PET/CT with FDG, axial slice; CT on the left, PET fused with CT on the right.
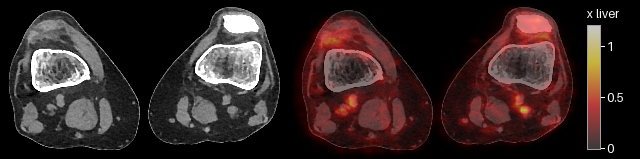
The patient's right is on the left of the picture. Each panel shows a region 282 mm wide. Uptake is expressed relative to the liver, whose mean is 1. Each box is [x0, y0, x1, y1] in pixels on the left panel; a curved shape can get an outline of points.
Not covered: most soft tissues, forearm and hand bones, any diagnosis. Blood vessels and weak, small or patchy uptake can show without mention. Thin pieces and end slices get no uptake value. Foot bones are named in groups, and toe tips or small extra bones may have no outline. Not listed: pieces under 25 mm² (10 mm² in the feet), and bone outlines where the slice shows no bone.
Thigh level.
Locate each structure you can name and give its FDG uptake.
On this slice:
Left femur: [194, 39, 263, 89]; about 0.1 x liver
Right femur: [30, 48, 89, 90]; about 0.1 x liver
Left kneecap: [222, 11, 258, 32]; about 0.4 x liver